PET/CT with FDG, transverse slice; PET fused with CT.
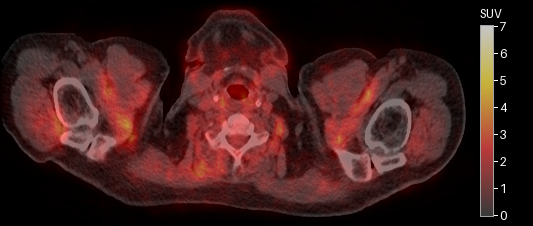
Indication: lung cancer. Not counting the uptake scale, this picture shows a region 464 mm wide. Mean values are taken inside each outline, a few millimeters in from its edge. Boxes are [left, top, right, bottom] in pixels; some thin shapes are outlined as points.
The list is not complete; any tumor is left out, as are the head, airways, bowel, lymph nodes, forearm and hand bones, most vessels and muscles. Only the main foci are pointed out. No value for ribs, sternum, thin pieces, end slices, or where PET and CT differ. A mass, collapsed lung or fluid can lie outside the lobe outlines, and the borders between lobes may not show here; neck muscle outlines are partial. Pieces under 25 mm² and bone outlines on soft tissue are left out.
Middle of the neck.
On this slice:
- Left deep back muscles (part): [246, 151, 268, 177]; SUVmean about 1.6
- Right deep back muscles (part): [197, 153, 227, 175]; SUVmean about 2.4 outside the focus
- Left clavicle: [335, 147, 371, 180]; SUVmean about 0.9
- Right clavicle: [87, 135, 118, 158]; SUVmean about 1.2
- Left humerus: [364, 98, 411, 154]; SUVmean about 0.3
- Right humerus: [53, 76, 97, 131]; SUVmean about 0.7
- Left scapula: [368, 150, 405, 172]; SUVmean about 0.7
- Right scapula: [60, 129, 93, 150]; SUVmean about 0.7
- Cervical vertebrae (parts of two levels): [227, 115, 248, 126] and outline 224,123 235,132 223,136 233,149 238,150 249,142 252,135 239,132 248,129 250,124 253,133 268,132 268,138 260,145 250,146 233,168 235,158 225,148 213,148 206,138 206,132 220,133; SUVmean about 1.6
Focal uptake in the right arm or shoulder, at [114, 111, 135, 143]: peak SUV 4.1 in this picture. A focus of increased uptake lies in the left arm or shoulder, at [353, 87, 372, 113]; peak SUV 3.7 in this picture. There is a focus of increased uptake in the middle of the neck, far left of the midline (peak SUV 3.5 in this picture), at [276, 122, 282, 136]. Focal uptake in the left arm or shoulder, at [334, 133, 343, 144]: peak SUV 3.5 in this picture. Focal uptake at the edge of the right deep back muscles, at [190, 160, 210, 177]: peak SUV 3.4 in this picture. Focal uptake in the right arm or shoulder, at [104, 78, 112, 100]: peak SUV 3.3 in this picture.